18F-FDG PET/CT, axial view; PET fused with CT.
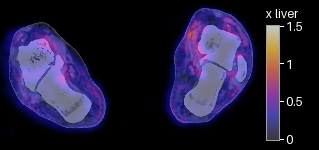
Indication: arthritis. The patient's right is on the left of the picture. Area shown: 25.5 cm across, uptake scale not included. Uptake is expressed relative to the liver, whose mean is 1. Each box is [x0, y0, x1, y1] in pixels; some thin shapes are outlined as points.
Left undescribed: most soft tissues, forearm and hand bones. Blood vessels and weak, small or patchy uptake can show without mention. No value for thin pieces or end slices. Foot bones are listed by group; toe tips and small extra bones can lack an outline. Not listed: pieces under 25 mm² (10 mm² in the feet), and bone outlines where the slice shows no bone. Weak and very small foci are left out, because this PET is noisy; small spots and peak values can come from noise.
The slice passes through the ankles or feet.
Left fibula at [235, 54, 246, 81]. Left tarsal bones, [184, 25, 240, 116], mean uptake 0.2 times the liver's. Right tarsal bones, [17, 39, 90, 122], mean uptake 0.2 times the liver's.